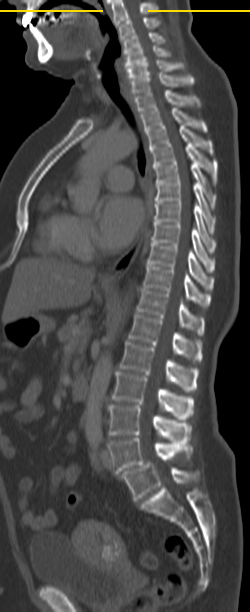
The yellow line on this side view shows where the following axial slice lies.
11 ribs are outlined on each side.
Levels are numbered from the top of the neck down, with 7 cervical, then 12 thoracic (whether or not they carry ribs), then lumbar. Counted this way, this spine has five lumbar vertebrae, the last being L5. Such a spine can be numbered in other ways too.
The slice is at C2.
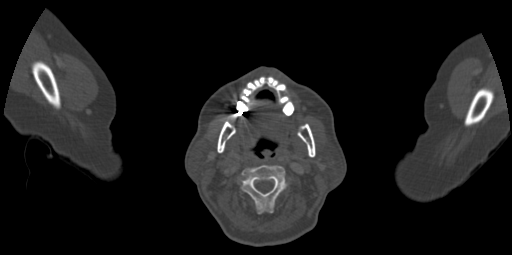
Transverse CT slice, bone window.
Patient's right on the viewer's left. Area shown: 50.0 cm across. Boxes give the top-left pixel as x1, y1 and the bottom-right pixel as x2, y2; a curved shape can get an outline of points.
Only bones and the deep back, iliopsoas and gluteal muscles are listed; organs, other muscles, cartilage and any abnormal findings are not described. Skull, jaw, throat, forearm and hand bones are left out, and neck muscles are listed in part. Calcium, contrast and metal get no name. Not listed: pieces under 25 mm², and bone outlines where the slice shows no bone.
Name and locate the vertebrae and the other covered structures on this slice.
C2: x1=241 y1=165 x2=286 y2=213. Left humerus at x1=465 y1=87 x2=494 y2=126. Right humerus at x1=31 y1=59 x2=60 y2=108.